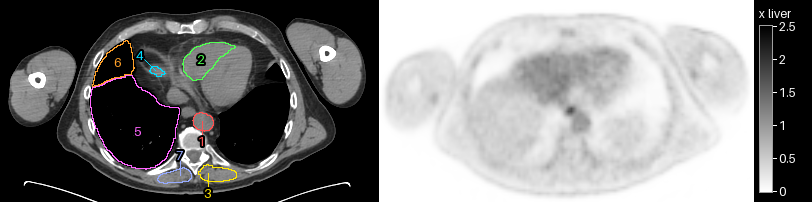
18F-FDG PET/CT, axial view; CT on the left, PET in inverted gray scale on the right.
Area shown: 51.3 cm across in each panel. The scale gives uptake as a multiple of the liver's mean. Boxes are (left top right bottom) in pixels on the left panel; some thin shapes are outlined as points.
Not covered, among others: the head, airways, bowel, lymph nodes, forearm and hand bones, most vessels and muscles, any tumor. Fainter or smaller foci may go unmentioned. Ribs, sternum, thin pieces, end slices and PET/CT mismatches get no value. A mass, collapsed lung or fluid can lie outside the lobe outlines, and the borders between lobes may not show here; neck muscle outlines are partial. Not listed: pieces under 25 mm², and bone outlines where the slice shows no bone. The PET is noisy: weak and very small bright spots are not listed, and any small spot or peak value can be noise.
Thoracic level.
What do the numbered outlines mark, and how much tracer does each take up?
1: aorta, about 0.9 x liver
2: right ventricle, about 0.8 x liver
3: left paraspinal muscles, about 0.4 x liver
4: liver
5: lower lobe of the right lung, about 0.4 x liver
6: middle lobe of the right lung, about 0.1 x liver
7: right paraspinal muscles, about 0.4 x liver
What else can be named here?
Lower lobe of the left lung: (216 83 289 163); about 0.2 x liver
Upper lobe of the left lung: (267 64 283 82)
Heart muscle: (202 47 251 106); about 0.7 x liver
Right atrium: (170 71 192 90); about 1.2 x liver
Left ventricle: (212 53 248 96); about 0.7 x liver
IVC: (167 87 187 104); about 1.0 x liver
Left humerus: (319 45 335 61); about 0.4 x liver
Right humerus: (28 72 45 88); about 0.3 x liver
Sternum: (175 23 197 32)
Vertebrae (parts of two levels): (180 127 201 147) and (181 148 189 160) and (200 152 207 159) and (185 158 207 173)
Right ribs: (93 50 103 66) and (84 85 90 98) and (89 118 94 134) and (100 148 122 168) and outline 178,149 180,150 180,155 171,168 157,173 148,173 166,163
Left ribs: (252 32 261 41) and (281 59 288 78) and (291 92 296 107) and (285 121 292 137) and outline 208,145 229,165 215,162 213,157 207,151 and (246 153 276 172)